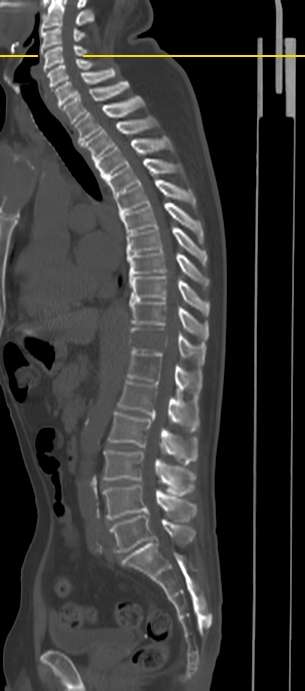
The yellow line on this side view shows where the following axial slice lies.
Level: C4.
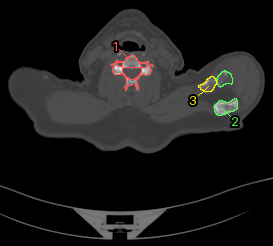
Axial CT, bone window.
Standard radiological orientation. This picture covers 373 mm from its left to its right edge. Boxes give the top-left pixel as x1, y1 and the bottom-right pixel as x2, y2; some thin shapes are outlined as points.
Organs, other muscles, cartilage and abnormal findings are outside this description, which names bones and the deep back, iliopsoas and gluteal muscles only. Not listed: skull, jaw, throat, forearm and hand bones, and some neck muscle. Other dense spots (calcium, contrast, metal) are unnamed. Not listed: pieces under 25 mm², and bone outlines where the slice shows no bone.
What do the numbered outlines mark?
1: C4
2: left scapula
3: left clavicle